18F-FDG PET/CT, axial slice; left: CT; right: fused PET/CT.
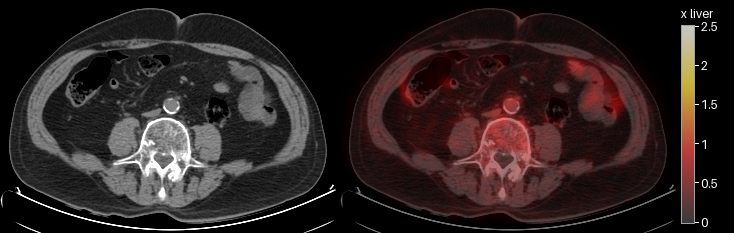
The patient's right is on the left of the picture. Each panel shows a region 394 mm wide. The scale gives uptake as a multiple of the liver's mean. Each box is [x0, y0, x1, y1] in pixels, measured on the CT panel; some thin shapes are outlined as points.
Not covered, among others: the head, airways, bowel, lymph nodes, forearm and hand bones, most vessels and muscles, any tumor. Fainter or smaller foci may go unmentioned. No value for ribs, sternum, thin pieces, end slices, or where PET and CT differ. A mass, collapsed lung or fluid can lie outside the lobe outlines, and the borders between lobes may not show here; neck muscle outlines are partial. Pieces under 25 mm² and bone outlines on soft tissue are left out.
The slice passes through the abdomen.
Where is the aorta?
At [163, 98, 179, 112].
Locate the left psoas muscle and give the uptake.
At [195, 125, 219, 160]; about 0.3 x liver.
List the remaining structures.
IVC: [145, 108, 159, 116]
Right paraspinal muscles: [104, 168, 157, 203]; about 0.3 x liver
Vertebrae (parts of two levels): [115, 118, 203, 179] and [168, 172, 175, 180] and [159, 188, 163, 195]; about 0.6 x liver
Left paraspinal muscles: [168, 171, 219, 206]; about 0.2 x liver
Right psoas muscle: [111, 118, 137, 154]; about 0.3 x liver